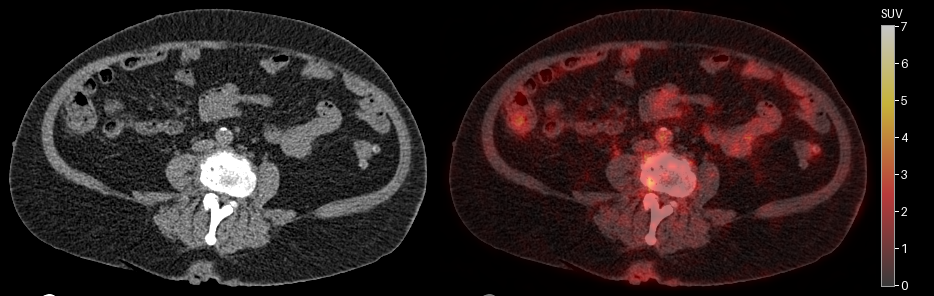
PET/CT with FDG, transverse slice; left: CT; right: fused PET/CT.
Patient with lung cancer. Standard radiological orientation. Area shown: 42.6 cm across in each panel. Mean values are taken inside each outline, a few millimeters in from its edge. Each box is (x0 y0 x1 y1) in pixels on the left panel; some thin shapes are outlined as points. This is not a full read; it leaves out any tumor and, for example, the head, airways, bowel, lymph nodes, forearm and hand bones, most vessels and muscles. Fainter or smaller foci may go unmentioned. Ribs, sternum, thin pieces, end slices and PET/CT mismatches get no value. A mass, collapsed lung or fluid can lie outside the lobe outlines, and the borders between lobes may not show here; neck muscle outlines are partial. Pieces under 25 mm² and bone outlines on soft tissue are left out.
Abdominal level.
Aorta, (215 128 233 144), SUVmean about 2.7. Inferior vena cava at (192 140 213 150). Left deep back muscles (220 214 267 251): SUVmean about 0.9. Right deep back muscles (155 203 207 244): SUVmean about 0.9. The left psoas is at (255 163 278 204), SUVmean about 0.9. Right psoas, (168 154 194 188), SUVmean about 0.8. Vertebrae (parts of two levels) (206 156 254 196) and (203 194 214 207) and (206 199 231 244) and (231 202 236 207): SUVmean about 1.5.